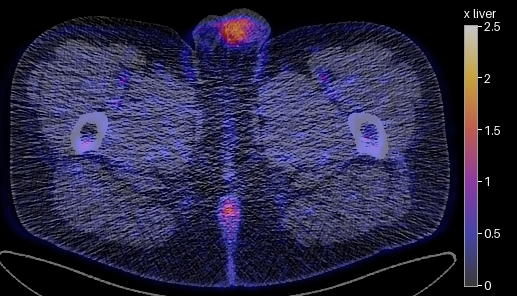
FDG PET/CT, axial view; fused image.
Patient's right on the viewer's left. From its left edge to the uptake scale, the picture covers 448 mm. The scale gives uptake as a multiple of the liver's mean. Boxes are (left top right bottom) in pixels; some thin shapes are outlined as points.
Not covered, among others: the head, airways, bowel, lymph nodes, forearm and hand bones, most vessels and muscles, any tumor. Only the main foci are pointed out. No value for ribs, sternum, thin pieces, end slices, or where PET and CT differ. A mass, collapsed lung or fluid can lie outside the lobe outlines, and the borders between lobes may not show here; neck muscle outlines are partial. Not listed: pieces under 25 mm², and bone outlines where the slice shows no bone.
Level of the upper thighs, below the pelvic bones.
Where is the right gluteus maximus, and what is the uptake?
At (58 170 171 243); mean uptake 0.2 times the liver's.
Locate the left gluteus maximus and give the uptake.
At (287 171 405 241); mean uptake 0.2 times the liver's.
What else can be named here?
Right femur: (70 111 108 153); mean uptake 0.3 times the liver's
Left femur: (348 112 388 158); mean uptake 0.4 times the liver's